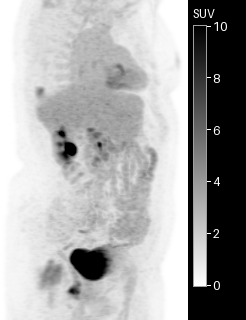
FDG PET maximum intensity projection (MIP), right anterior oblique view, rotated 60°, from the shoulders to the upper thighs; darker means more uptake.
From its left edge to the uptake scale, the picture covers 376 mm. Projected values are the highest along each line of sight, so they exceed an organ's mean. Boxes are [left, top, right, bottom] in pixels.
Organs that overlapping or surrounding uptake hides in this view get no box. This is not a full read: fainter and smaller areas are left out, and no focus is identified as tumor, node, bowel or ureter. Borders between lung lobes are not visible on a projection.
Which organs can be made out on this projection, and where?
Organs that stand out:
- Liver: [35, 77, 148, 160]; projected value about SUV 3.4
- Right kidney: [50, 121, 82, 168]; peak over SUV 10, where the scale ends
- Left kidney: [83, 125, 116, 168]; peak SUV 9.8 in this picture
- Urinary bladder: [67, 243, 132, 282]; peak over SUV 10, where the scale ends
There is a focus of increased uptake over the right lower lobe (peak SUV 5.4 in this picture), at [36, 88, 43, 95]. There is a focus of increased uptake over the right gluteus medius (peak SUV 5.4 in this picture), at [42, 266, 62, 284].
Further increased uptake at [66, 280, 81, 299] and [64, 160, 72, 164] (brightest of these: peak SUV 9.8 in this picture) lies outside the named organs, though on this projection it may overlap them. There is also increased uptake at [91, 156, 101, 166] on this projection (peak SUV 5.9 in this picture).